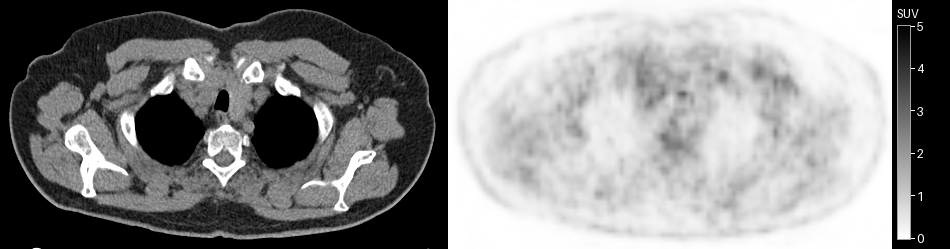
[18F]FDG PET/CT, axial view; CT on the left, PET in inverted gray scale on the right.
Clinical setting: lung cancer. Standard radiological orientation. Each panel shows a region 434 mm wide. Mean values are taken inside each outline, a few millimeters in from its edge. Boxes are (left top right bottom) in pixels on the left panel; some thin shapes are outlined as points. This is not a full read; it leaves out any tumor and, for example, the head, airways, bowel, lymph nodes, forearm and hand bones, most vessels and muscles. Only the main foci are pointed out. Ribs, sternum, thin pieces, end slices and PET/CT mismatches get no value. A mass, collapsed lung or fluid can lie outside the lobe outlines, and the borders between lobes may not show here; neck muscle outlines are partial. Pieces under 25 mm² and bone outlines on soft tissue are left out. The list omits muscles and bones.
The slice passes through the thoracic inlet.
Left upper lobe, (252 96 316 166), SUVmean 0.5. Right upper lobe, (135 95 202 163), SUVmean 0.5. Left thyroid lobe at (228 81 246 100). The right thyroid lobe is at (211 81 227 98).